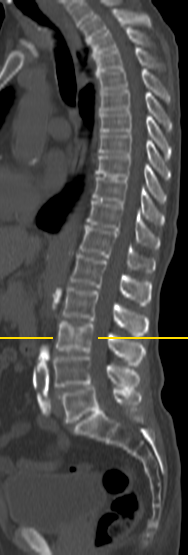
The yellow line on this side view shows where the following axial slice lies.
Level: L3.
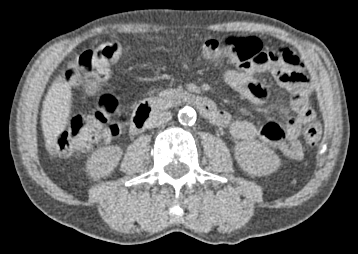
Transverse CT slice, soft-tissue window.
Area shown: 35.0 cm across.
Body composition at L3:
Visceral fat: 167 cm²
Subcutaneous fat: 86 cm²
Skeletal muscle: 165 cm², mean density 26 HU